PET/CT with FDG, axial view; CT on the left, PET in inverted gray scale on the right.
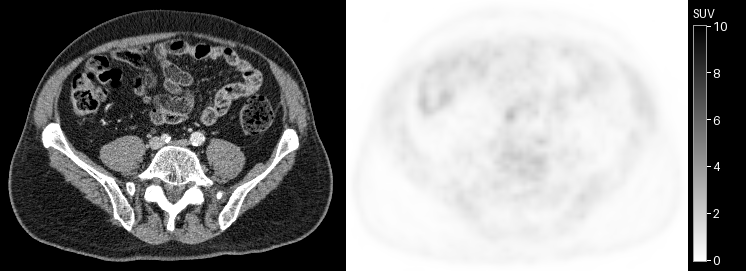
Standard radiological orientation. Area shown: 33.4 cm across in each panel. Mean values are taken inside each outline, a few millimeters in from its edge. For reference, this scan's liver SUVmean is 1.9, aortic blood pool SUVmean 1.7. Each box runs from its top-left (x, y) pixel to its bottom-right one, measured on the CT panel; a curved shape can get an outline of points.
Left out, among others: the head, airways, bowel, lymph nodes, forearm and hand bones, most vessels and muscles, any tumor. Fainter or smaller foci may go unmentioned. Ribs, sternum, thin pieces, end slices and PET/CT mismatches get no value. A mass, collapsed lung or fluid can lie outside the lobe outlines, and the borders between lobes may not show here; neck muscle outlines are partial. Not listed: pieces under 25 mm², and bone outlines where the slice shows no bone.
Pelvic level.
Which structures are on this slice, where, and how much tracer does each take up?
Left common iliac artery: (190, 132) to (204, 146). The right common iliac artery is at (161, 133) to (169, 141). Left common iliac vein at (171, 139) to (189, 148). Right common iliac vein at (148, 136) to (161, 149). The left deep back muscles are at (179, 210) to (213, 242), SUVmean about 0.5. The right deep back muscles are at (136, 203) to (164, 242), SUVmean about 0.5. Left gluteus medius, outline (291, 153) (294, 166) (280, 185) (257, 205) (242, 211) (248, 193), SUVmean about 0.6. The right gluteus medius is at outline (48, 150) (60, 153) (97, 182) (106, 193) (110, 208) (105, 211) (57, 171) (48, 160), SUVmean about 0.6. Left psoas, (207, 139) to (241, 177), SUVmean about 0.8. Left iliacus at (239, 169) to (257, 183). Right psoas (102, 136) to (144, 172): SUVmean about 0.6. The right iliacus is at (76, 153) to (104, 172). Left ilium outline (285, 129) (297, 133) (297, 148) (288, 152) (260, 183) (246, 193) (230, 225) (219, 228) (219, 213) (230, 196) (270, 165): SUVmean about 0.9. The right ilium is at outline (50, 122) (58, 122) (74, 155) (117, 184) (133, 212) (129, 231) (114, 217) (113, 204) (102, 184) (66, 154) (44, 145) (42, 132), SUVmean about 0.9. Sacrum at (127, 182) to (135, 195) and (216, 190) to (221, 198). Vertebra (141, 146) to (210, 186) and outline (156, 189) (160, 189) (164, 200) (171, 206) (180, 203) (191, 189) (200, 203) (188, 203) (173, 216) (173, 228) (168, 229) (170, 212) (161, 208) (157, 202) (147, 200) (148, 195): SUVmean about 1.6.